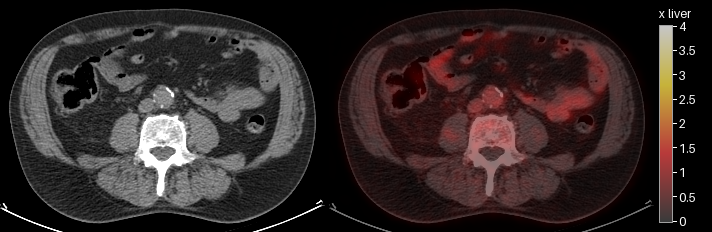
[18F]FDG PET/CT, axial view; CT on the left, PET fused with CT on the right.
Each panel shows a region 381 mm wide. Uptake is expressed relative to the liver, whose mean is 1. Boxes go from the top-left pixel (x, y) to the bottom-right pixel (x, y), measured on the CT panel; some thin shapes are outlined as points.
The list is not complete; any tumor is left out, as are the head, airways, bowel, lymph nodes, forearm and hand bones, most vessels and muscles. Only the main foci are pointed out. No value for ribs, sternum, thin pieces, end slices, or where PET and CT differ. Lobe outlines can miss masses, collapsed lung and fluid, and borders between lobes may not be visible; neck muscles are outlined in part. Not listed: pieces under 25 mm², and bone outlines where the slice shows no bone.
The slice passes through the abdomen.
The aorta is at (153, 85) to (174, 107), mean uptake 0.8 times the liver's. The inferior vena cava is at (139, 98) to (153, 111). Left deep back muscles, (168, 163) to (226, 204), mean uptake 0.3 times the liver's. Right deep back muscles (98, 164) to (156, 204): mean uptake 0.3 times the liver's. Left psoas, (188, 113) to (216, 152), mean uptake 0.3 times the liver's. Right psoas (111, 114) to (137, 150): mean uptake 0.5 times the liver's. The vertebra is at (135, 116) to (195, 195), mean uptake 0.8 times the liver's.